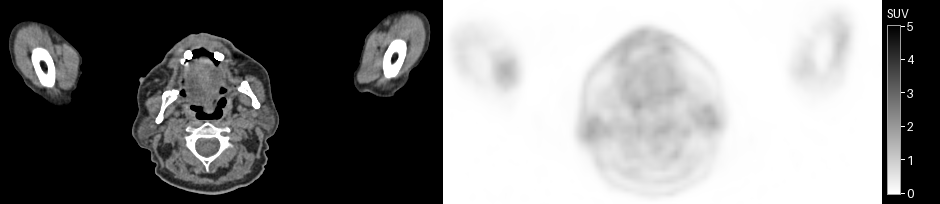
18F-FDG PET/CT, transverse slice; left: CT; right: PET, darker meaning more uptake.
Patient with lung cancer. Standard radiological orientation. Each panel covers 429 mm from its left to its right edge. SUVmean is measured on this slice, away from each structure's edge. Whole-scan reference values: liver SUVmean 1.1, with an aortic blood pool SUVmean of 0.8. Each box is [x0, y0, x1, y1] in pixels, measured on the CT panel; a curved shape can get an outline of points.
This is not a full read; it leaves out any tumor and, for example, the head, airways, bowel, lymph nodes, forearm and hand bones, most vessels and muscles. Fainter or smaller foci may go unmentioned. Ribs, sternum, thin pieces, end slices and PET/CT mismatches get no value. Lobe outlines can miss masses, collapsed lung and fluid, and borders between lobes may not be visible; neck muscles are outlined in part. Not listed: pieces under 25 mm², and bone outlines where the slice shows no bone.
Level of the upper cervical spine.
Left humerus [383, 38, 406, 77]: SUVmean about 0.7. The right humerus is at [32, 47, 54, 86], SUVmean about 0.4. The cervical vertebra is at outline 206,122 217,129 228,129 228,132 219,133 227,136 228,146 208,164 207,171 186,144 186,129 198,129, SUVmean about 1.1.